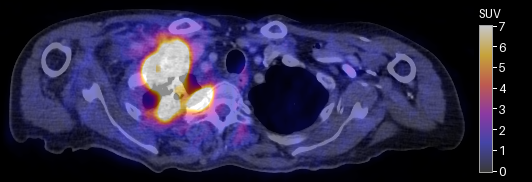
18F-FDG PET/CT, axial view; fused image.
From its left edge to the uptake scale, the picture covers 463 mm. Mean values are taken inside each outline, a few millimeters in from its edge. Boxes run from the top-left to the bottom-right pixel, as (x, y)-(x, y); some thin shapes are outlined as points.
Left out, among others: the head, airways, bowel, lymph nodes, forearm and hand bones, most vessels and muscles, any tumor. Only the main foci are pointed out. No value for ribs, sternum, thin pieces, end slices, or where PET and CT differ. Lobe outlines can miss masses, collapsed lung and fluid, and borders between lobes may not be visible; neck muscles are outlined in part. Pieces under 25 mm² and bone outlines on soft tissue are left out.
Lower neck and top of the chest.
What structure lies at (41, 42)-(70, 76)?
Right humerus, SUVmean 0.6.
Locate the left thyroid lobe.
At (238, 38)-(249, 46).
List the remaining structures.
Right scapula: outline (93, 82) (98, 86) (114, 121) (131, 137) (153, 146) (156, 152) (128, 138) (113, 124) (98, 100) (89, 101) (85, 98) (83, 90)
Left scapula: outline (357, 102) (367, 108) (362, 118) (352, 119) (330, 141) (293, 153) (298, 146) (316, 145) (332, 137)
Left humerus: (388, 53)-(415, 82); SUVmean 0.7
Left clavicle: (261, 21)-(287, 38); SUVmean 1.2
Right ribs: (129, 74)-(145, 88) and (184, 98)-(205, 119) and (126, 103)-(139, 119)
Left ribs: (283, 53)-(298, 65) and (317, 74)-(335, 88) and (239, 99)-(249, 112) and (320, 105)-(332, 121) and (271, 137)-(302, 144)
Right deep back muscles: (183, 123)-(216, 150); SUVmean 1.4
Left upper lobe: (251, 66)-(327, 133); SUVmean 0.4
Left deep back muscles: (225, 125)-(256, 150); SUVmean 1.8
Vertebrae (parts of two levels): (209, 82)-(239, 96) and outline (211, 100) (235, 102) (236, 108) (250, 117) (250, 124) (229, 122) (221, 131) (208, 119) (189, 124) (188, 120) (205, 111)
Right clavicle: (168, 19)-(200, 33); SUVmean 1.9
Increased uptake in the chest, right of the midline, next to the spine covers (139, 33)-(214, 124) (peak above SUV 7, the top of the scale).